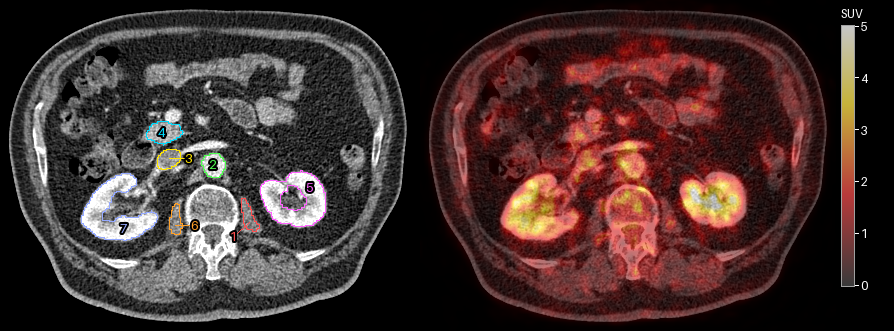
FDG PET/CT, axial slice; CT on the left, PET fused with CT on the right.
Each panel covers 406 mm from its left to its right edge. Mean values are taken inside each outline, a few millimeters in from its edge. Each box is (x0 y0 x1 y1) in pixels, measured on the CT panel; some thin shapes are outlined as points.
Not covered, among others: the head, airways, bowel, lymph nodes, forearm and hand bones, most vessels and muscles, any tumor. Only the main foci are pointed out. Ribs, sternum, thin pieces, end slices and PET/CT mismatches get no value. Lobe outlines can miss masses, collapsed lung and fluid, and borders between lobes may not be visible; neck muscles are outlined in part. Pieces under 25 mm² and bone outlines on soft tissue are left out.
The slice passes through the abdomen.
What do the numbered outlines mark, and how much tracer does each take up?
1: left psoas muscle
2: aorta, mean SUV 2.3
3: IVC, mean SUV 2.4
4: pancreas, mean SUV 1.8
5: left kidney, mean SUV 3.0
6: right psoas muscle, mean SUV 0.8
7: right kidney, mean SUV 2.9
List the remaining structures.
Left paraspinal muscles: (223 247 294 291); mean SUV 0.9
Right paraspinal muscles: (126 252 203 296); mean SUV 0.8
Vertebrae (parts of two levels): (185 185 238 256) and (199 242 230 279); mean SUV 1.9
Right ribs: (35 145 46 182) and (100 258 136 268)
Left ribs: (372 120 383 163) and (298 249 323 260)
On PET there is increased uptake at (270 188 301 209) and (310 197 315 202), in or next to the left kidney (highest among them: peak above the display maximum of SUV 5).